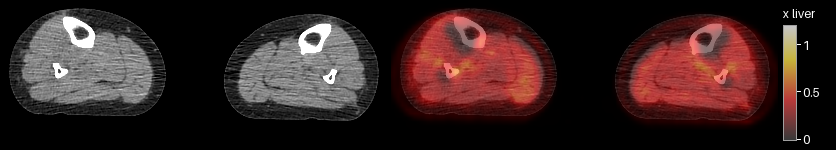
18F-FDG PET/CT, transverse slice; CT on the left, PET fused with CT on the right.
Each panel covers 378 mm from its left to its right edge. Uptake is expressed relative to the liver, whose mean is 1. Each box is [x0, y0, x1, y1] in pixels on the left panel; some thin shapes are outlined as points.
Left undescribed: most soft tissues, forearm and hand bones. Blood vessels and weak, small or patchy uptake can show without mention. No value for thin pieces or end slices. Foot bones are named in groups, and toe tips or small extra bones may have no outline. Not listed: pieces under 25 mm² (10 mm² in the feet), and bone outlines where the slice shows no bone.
Lower legs.
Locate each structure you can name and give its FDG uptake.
| Structure | Location | Uptake |
|---|---|---|
| left fibula | [323, 69, 336, 83] | - |
| right fibula | [53, 63, 67, 77] | - |
| left tibia | [298, 23, 331, 54] | mean uptake 0.2 times the liver's |
| right tibia | [63, 16, 94, 48] | mean uptake 0.2 times the liver's |